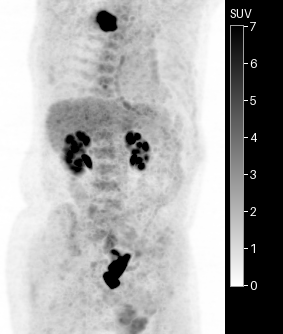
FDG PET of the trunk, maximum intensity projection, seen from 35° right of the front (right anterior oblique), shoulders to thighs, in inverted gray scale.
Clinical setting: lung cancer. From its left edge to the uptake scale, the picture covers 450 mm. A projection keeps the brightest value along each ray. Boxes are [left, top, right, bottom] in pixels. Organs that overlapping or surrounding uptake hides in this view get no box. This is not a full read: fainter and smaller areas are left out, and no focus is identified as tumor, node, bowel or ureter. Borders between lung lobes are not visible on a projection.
Liver, [46, 97, 144, 163], around SUV 3.0 as projected. The left kidney is at [120, 123, 153, 172], peak above the display maximum of SUV 7. Right kidney, [57, 123, 96, 177], peak above the display maximum of SUV 7. Bladder [101, 248, 131, 289]: peak above the display maximum of SUV 7.
A focus of increased uptake lies in the chest, right of the midline, at [92, 9, 118, 33]; peak above the display maximum of SUV 7.